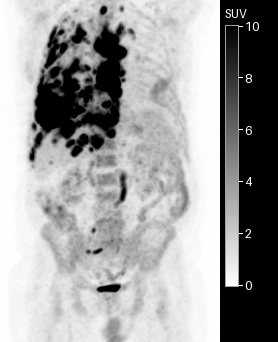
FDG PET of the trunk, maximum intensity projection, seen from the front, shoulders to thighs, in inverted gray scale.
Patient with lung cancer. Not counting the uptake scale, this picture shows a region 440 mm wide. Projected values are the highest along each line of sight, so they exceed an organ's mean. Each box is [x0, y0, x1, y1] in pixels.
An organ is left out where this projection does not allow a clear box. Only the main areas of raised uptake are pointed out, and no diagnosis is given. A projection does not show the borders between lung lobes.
[{"structure": "spleen", "location": "[133, 109, 180, 164]", "uptake": "projected value about SUV 2.7"}, {"structure": "left kidney", "location": "[127, 146, 163, 200]", "uptake": "peak SUV 5.2 in this picture"}, {"structure": "right kidney", "location": "[54, 158, 89, 210]", "uptake": "peak SUV 5.3 in this picture"}, {"structure": "urinary bladder", "location": "[92, 269, 123, 294]", "uptake": "peak above SUV 10, the top of the scale"}]
Increased uptake at the levels from the chest down to the abdomen covers [30, 5, 136, 158] (peak above SUV 10, the top of the scale). An area of increased uptake lies in the chest, left of the midline, covering [148, 77, 169, 108]; peak SUV 5.1 in this picture. There is a focus of increased uptake in the region below the hip bones, left of the midline (peak SUV 4.9 in this picture), at [108, 335, 118, 341]. Focal uptake in the region below the hip bones, near the midline, at [107, 322, 118, 335]: peak SUV 4.4 in this picture.
Further increased uptake at [112, 170, 127, 209], [42, 199, 67, 220], [179, 182, 188, 213], [85, 247, 103, 255], [138, 211, 145, 221] and [55, 218, 64, 230] (brightest of these: peak above SUV 10, the top of the scale) lies outside the named organs, though on this projection it may overlap them.